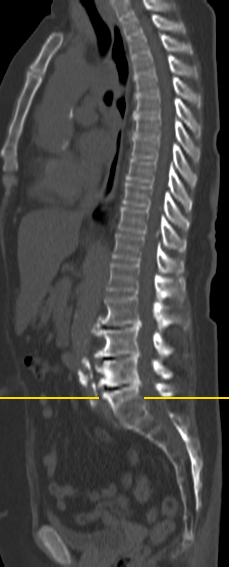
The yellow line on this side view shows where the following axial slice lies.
Level: L5.
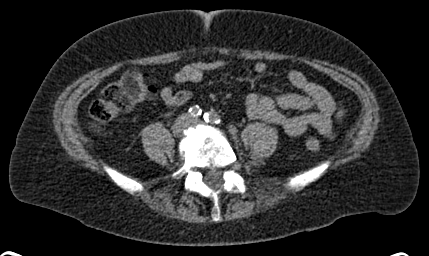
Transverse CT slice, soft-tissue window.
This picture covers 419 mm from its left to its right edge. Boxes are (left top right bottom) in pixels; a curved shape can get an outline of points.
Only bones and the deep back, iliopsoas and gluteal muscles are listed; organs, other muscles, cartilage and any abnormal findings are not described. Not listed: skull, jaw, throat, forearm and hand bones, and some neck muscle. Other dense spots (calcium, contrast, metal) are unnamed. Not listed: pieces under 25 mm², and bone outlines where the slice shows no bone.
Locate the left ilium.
Outline 326,161 330,163 315,180 309,181 298,189 288,186 291,178.
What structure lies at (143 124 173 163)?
Right psoas.
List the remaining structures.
L5 vertebra: (172 125 234 178) and (189 174 208 195) and (225 179 241 192) and (212 198 219 220)
Left deep back muscles: (223 190 278 218)
Left psoas: (242 122 276 158)
Right ilium: outline 103,164 138,182 142,185 142,189 129,192 118,186 106,172
Right deep back muscles: (146 188 208 221)